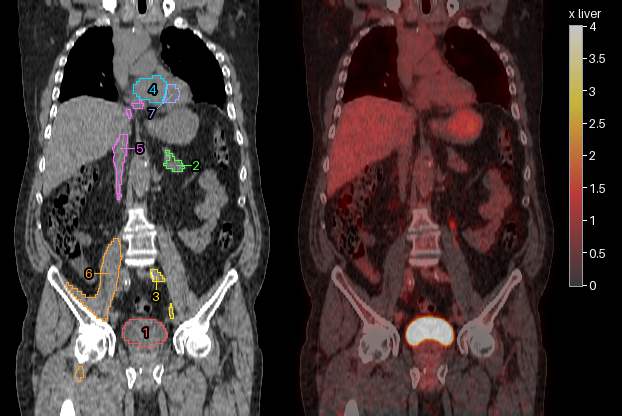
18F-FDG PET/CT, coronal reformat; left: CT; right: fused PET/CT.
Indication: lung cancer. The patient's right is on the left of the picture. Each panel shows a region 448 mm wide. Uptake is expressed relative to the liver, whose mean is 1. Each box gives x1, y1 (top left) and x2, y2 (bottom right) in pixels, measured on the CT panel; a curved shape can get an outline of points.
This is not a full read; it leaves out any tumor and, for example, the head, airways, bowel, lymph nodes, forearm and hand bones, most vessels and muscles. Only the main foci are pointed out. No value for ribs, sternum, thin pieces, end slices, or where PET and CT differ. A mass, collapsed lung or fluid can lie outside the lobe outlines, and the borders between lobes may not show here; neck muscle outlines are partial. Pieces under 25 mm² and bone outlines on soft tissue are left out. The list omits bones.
The plane lies in the middle of the trunk.
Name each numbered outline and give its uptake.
1: urinary bladder, peak above 4 times the liver's mean, the top of the scale
2: pancreas, mean uptake 0.6 times the liver's
3: left iliac or femoral artery
4: left atrium, mean uptake 0.7 times the liver's
5: inferior vena cava
6: right iliopsoas, mean uptake 0.3 times the liver's
7: left ventricle, mean uptake 0.8 times the liver's
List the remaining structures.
Liver: x1=43 y1=97 x2=130 y2=196; here 1.0 times the whole liver's mean
Right lower lobe: x1=92 y1=94 x2=116 y2=99 and x1=60 y1=94 x2=77 y2=99
Right middle lobe: x1=60 y1=75 x2=116 y2=96; mean uptake 0.3 times the liver's
Left upper lobe: x1=161 y1=28 x2=225 y2=105; mean uptake 0.2 times the liver's
Right upper lobe: x1=65 y1=25 x2=112 y2=77; mean uptake 0.2 times the liver's
Stomach: x1=149 y1=109 x2=198 y2=143; mean uptake 1.1 times the liver's
Left thyroid lobe: x1=141 y1=6 x2=155 y2=21
Right thyroid lobe: x1=125 y1=0 x2=140 y2=18
Myocardium: x1=164 y1=78 x2=190 y2=108
Right atrium: x1=128 y1=97 x2=138 y2=102
Aorta: x1=122 y1=28 x2=149 y2=62 and x1=131 y1=156 x2=149 y2=196; mean uptake 0.7 times the liver's
Right iliac artery: x1=117 y1=285 x2=121 y2=290
Right external iliac artery: x1=110 y1=313 x2=113 y2=315
Left iliac vein: x1=138 y1=269 x2=149 y2=277
Left external iliac vein: x1=172 y1=316 x2=179 y2=324
Right iliac vein: x1=119 y1=266 x2=127 y2=284
Right external iliac vein: x1=111 y1=313 x2=117 y2=321
Portal and splenic vein: x1=163 y1=156 x2=168 y2=162
Pulmonary artery: x1=130 y1=53 x2=155 y2=74; mean uptake 0.7 times the liver's
Left gluteus medius: x1=231 y1=288 x2=244 y2=324
Right gluteus medius: x1=35 y1=285 x2=57 y2=343; mean uptake 0.3 times the liver's
Left gluteus minimus: x1=216 y1=294 x2=234 y2=334; mean uptake 0.2 times the liver's
Right gluteus minimus: x1=55 y1=291 x2=72 y2=334; mean uptake 0.3 times the liver's
Left iliopsoas: outline 161,231 165,231 165,234 173,244 179,256 188,290 194,297 201,297 202,294 206,294 219,281 221,275 224,275 217,293 211,299 206,300 204,306 197,310 193,318 186,318 185,321 180,321 178,318 166,287 159,243 and x1=205 y1=344 x2=219 y2=377; mean uptake 0.2 times the liver's